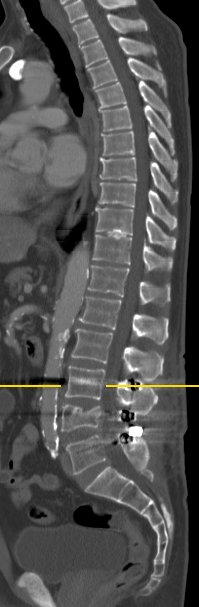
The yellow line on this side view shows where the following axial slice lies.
The line crosses the L3 vertebral body.
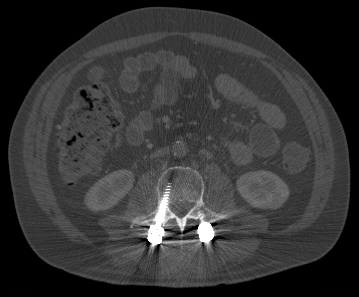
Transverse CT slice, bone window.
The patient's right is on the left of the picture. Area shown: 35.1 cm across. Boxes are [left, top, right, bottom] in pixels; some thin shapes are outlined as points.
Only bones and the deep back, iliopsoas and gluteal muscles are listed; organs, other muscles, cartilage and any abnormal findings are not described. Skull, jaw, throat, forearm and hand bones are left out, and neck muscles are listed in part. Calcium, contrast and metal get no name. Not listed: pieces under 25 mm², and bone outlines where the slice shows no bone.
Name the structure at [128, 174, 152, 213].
Right psoas muscle.
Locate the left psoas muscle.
At [205, 166, 233, 207].
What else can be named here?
Left paraspinal muscles: [194, 225, 252, 270]
Right paraspinal muscles: [111, 237, 176, 271]
L3: [156, 166, 227, 230] and [130, 211, 155, 227]